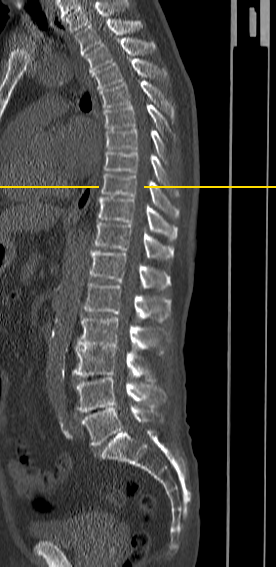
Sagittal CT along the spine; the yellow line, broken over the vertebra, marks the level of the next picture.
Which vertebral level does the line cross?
The line runs through the body of T9.
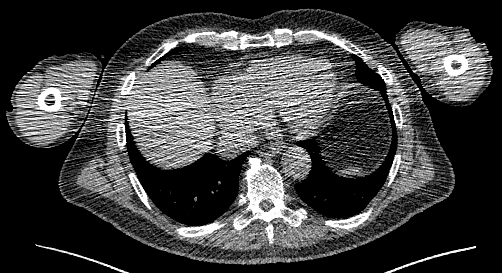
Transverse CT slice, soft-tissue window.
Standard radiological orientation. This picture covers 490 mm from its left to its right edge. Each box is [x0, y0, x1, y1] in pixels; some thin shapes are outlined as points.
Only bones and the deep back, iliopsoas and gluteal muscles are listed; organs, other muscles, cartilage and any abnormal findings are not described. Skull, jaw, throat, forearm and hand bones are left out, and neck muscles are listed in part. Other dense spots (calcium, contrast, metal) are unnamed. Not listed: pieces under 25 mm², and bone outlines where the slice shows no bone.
Part of T8 at [266, 225, 271, 237]. T9 vertebra: [234, 165, 301, 228]. The left 5th rib is at [336, 39, 365, 57]. Left 6th rib at [378, 66, 391, 82]. The left 7th rib is at [393, 104, 401, 127]. Left 8th rib at [388, 155, 399, 185]. Left 9th rib: [326, 212, 369, 227] and [299, 210, 305, 217]. Right 5th rib at [146, 42, 176, 64]. Right 6th rib: [122, 73, 134, 94]. The right 7th rib is at [116, 124, 125, 148]. Right 8th rib at [130, 173, 149, 207]. Right 9th rib: [177, 223, 223, 236] and [240, 196, 245, 204]. The sternum is at [238, 35, 274, 49]. Left humerus: [443, 55, 467, 75]. The right humerus is at [37, 87, 61, 111]. Left deep back muscles at [276, 221, 321, 245]. Right deep back muscles: [215, 223, 265, 245].